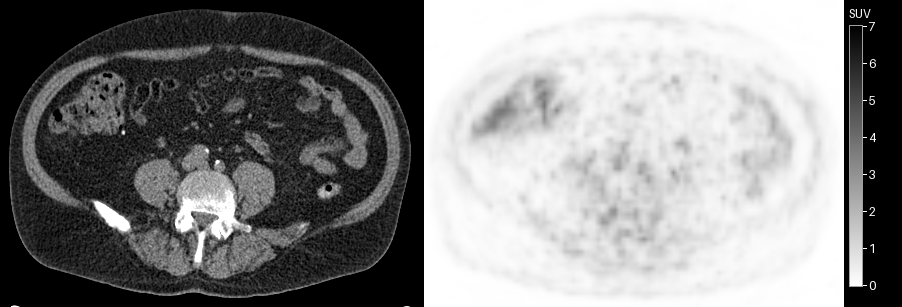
PET/CT with FDG, transverse slice; left: CT; right: PET, darker meaning more uptake.
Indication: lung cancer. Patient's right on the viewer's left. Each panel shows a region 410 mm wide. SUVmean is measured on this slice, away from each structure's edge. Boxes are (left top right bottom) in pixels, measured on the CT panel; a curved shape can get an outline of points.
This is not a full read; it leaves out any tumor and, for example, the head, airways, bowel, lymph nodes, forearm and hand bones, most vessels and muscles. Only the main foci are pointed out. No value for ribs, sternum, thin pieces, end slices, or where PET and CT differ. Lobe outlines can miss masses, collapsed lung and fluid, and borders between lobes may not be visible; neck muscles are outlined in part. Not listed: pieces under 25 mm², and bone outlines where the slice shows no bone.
Level of the iliac crests.
[{"structure": "left common iliac artery", "location": "(214 161 224 170)"}, {"structure": "right common iliac artery", "location": "(190 144 209 156)"}, {"structure": "left common iliac vein", "location": "(197 159 207 167)"}, {"structure": "right common iliac vein", "location": "(182 154 198 170)"}, {"structure": "left paraspinal muscles", "location": "(207 234 272 277)", "uptake": "mean SUV 0.9"}, {"structure": "right paraspinal muscles", "location": "(133 230 193 272)", "uptake": "mean SUV 0.9"}, {"structure": "left psoas muscle", "location": "(234 162 272 215)", "uptake": "mean SUV 1.1"}, {"structure": "right psoas muscle", "location": "(137 161 176 204)", "uptake": "mean SUV 1.2"}, {"structure": "left iliac bone", "location": "(296 224 307 230)"}, {"structure": "right iliac bone", "location": "(91 201 129 232)", "uptake": "mean SUV 1.0"}, {"structure": "vertebrae (parts of two levels)", "location": "(176 190 250 237) and (182 222 190 230) and (211 227 219 237) and (194 231 204 261)", "uptake": "mean SUV 1.5"}]